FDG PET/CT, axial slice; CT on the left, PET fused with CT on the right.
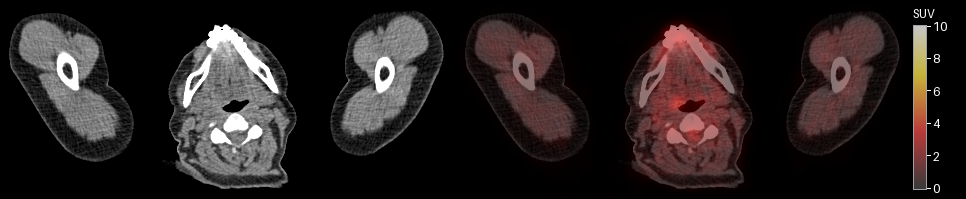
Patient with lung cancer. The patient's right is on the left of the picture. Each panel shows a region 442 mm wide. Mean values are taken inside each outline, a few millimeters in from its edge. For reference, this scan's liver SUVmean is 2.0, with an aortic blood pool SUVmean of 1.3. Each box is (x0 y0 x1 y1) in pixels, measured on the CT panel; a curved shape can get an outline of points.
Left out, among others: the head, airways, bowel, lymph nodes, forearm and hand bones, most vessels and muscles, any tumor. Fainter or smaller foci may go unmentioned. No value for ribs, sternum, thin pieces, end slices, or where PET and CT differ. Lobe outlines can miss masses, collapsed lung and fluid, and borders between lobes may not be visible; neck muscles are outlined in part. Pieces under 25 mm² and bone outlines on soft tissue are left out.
Level of the middle cervical spine.
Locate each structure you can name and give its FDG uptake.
| Structure | Location | Uptake |
|---|---|---|
| left humerus | (375 56 393 92) | SUVmean 0.8 |
| right humerus | (57 51 78 90) | SUVmean 0.7 |
| cervical vertebrae (parts of two levels) | (224 113 245 130) and (246 125 260 141) and (212 128 229 142) | - |
Focal uptake at the level of the middle of the neck, right of the midline, in front of the spine, at (214 97 227 108): peak SUV 4.1 in this picture. There is a focus of increased uptake at the level of the middle of the neck, over 4 cm in front of the spine (peak SUV 3.1 in this picture), at (216 34 229 45).